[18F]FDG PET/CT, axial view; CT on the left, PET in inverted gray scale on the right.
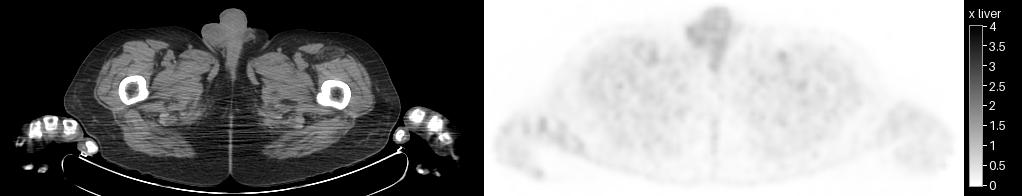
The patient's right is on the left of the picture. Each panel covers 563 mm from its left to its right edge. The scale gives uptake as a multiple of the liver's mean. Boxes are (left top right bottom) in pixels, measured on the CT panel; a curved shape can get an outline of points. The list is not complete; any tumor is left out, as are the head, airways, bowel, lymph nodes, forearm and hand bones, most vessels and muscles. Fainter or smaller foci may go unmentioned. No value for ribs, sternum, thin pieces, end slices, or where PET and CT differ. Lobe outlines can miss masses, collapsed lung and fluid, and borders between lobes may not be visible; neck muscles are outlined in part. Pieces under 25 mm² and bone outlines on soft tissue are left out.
Upper thighs.
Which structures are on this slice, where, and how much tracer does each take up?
[{"structure": "left gluteus maximus", "location": "(266 117 347 158)", "uptake": "mean uptake 0.3 times the liver's"}, {"structure": "right gluteus maximus", "location": "(119 114 190 155)", "uptake": "mean uptake 0.4 times the liver's"}, {"structure": "left femur", "location": "(317 80 350 109)", "uptake": "mean uptake 0.4 times the liver's"}, {"structure": "right femur", "location": "(118 75 148 105)", "uptake": "mean uptake 0.5 times the liver's"}]